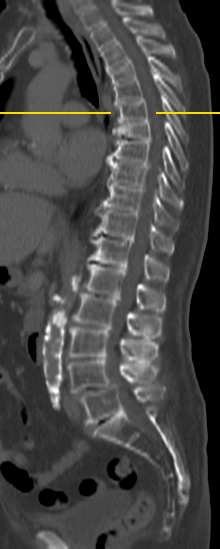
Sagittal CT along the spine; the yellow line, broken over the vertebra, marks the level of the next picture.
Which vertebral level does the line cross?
Level: T6.
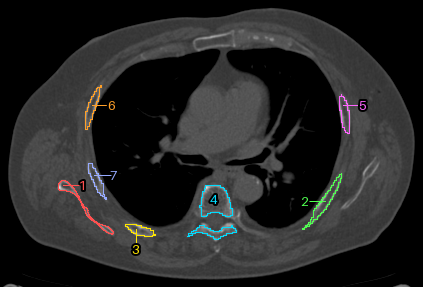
CT, axial slice, bone window.
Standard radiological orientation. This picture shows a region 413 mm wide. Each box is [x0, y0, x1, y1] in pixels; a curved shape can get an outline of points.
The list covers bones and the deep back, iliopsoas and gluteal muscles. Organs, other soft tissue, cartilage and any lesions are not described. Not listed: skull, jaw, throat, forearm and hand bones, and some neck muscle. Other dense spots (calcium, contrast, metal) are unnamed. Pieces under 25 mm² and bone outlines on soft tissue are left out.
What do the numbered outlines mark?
1: right scapula
2: left 6th rib
3: right 6th rib
4: T6 vertebra
5: left 5th rib
6: right 4th rib
7: right 5th rib
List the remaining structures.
Part of T5: [214, 244, 220, 250]
Left 4th rib: [302, 48, 310, 55]
Left 7th rib: [234, 220, 263, 235]
Sternum: [193, 31, 235, 50]
Left scapula: outline 374,159 378,162 377,168 366,179 355,199 342,208 359,189 363,177 362,173
Left deep back muscles: [222, 236, 267, 256]
Right deep back muscles: [165, 236, 210, 256]